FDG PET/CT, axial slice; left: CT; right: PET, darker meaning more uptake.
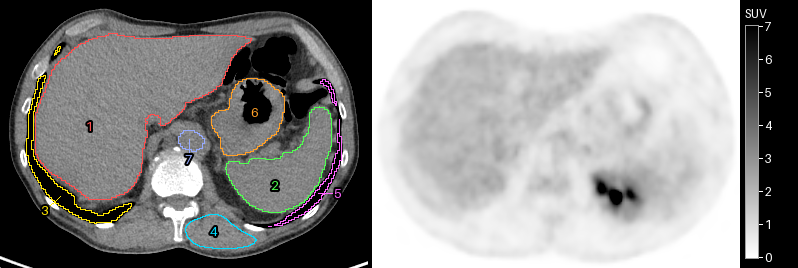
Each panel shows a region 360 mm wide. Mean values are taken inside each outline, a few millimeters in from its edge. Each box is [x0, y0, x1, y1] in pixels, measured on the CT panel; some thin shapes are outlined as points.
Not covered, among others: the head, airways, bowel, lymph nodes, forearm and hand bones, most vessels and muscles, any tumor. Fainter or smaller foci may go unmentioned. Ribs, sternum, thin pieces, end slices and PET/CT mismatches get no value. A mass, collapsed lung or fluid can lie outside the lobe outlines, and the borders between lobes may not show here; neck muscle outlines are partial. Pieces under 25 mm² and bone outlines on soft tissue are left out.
Lower chest and upper abdomen.
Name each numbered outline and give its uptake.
1: liver, SUVmean 1.8
2: spleen, SUVmean 1.6 away from the focus
3: right lower lobe
4: left deep back muscles, SUVmean 0.4
5: left lower lobe
6: stomach, SUVmean 1.3
7: aorta, SUVmean 1.7
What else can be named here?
Left adrenal gland: [217, 153, 221, 168]
Inferior vena cava: [146, 115, 159, 123]
Right deep back muscles: [107, 217, 172, 245]; SUVmean 0.4
Left psoas: [205, 180, 213, 198]
Right psoas: [143, 189, 148, 197]
Vertebra: [152, 164, 201, 196] and [163, 207, 193, 240]; SUVmean 1.4
Right ribs: [32, 65, 42, 77] and [22, 98, 30, 113] and [20, 150, 26, 166] and [46, 198, 57, 209] and [97, 224, 111, 227]
Left ribs: [339, 103, 345, 118] and [341, 150, 347, 165] and [303, 206, 317, 218] and [244, 224, 262, 230]
Focal uptake over the spleen, at [223, 177, 266, 208]: peak above SUV 7, the top of the scale.